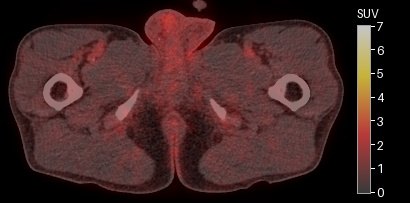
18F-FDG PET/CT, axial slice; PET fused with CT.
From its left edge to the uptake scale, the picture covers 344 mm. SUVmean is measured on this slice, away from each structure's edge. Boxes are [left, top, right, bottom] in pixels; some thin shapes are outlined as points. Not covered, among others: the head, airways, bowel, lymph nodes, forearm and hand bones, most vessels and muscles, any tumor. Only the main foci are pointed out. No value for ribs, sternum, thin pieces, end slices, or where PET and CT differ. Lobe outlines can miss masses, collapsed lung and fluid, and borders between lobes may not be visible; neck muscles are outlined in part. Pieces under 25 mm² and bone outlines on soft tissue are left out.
Pelvis.
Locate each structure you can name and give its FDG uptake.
Outlined structures:
- Left gluteus maximus: [203, 118, 311, 179]; mean SUV 0.7
- Right gluteus maximus: [37, 123, 150, 180]; mean SUV 0.7
- Left ischium: [210, 98, 226, 119]
- Right ischiopubic ramus and ischium: [116, 94, 135, 119]
- Left femur: [268, 74, 309, 110]; mean SUV 0.7
- Right femur: [43, 73, 82, 109]; mean SUV 0.8